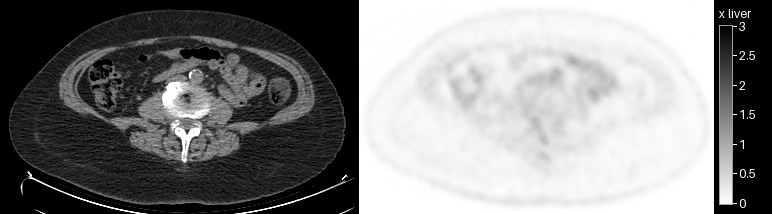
18F-FDG PET/CT, axial view; left: CT; right: PET, darker meaning more uptake.
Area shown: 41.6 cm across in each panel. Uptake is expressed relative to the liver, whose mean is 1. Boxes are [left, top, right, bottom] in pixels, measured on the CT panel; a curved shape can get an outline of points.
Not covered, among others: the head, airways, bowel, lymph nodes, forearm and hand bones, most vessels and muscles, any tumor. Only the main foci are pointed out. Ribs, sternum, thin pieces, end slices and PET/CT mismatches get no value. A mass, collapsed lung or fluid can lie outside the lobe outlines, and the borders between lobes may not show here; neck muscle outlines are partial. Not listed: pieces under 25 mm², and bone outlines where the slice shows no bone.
The slice passes through the abdomen.
Aorta at [189, 69, 202, 82]. The inferior vena cava is at [174, 75, 186, 81]. Left deep back muscles [191, 132, 236, 161]: mean uptake 0.3 times the liver's. Right deep back muscles [131, 131, 180, 158]: mean uptake 0.3 times the liver's. Left psoas [210, 99, 230, 123]: mean uptake 0.4 times the liver's. Right psoas, [140, 93, 162, 120], mean uptake 0.4 times the liver's. The vertebrae (parts of two levels) are at [181, 108, 207, 118] and [171, 121, 178, 128] and outline 176,128 182,129 186,135 194,128 199,131 197,135 190,138 184,161 182,160 182,140 176,134.